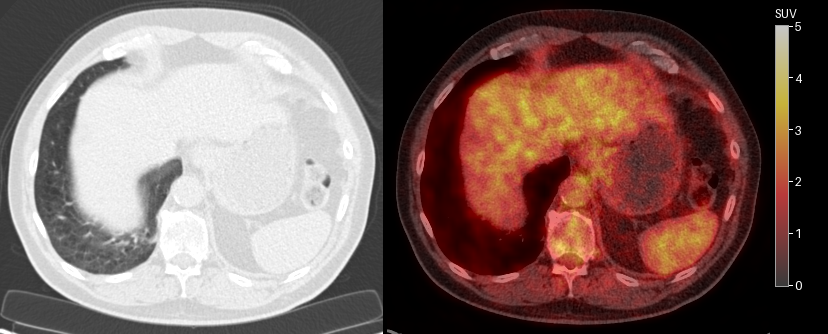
PET/CT with FDG, transverse slice (lung window); CT on the left, PET fused with CT on the right.
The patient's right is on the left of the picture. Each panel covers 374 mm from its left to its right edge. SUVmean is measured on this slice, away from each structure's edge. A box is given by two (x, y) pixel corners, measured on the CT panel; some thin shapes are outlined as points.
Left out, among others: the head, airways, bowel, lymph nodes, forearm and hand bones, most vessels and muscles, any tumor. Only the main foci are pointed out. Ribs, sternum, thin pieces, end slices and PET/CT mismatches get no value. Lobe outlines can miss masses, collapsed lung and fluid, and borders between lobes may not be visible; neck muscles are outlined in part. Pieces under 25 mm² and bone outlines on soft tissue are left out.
Lower chest and upper abdomen.
Liver (72, 62)-(266, 227): SUVmean about 2.6. Right lower lobe outline (77, 98) (79, 101) (68, 138) (73, 197) (79, 211) (110, 235) (130, 233) (143, 224) (146, 212) (140, 179) (146, 173) (172, 159) (179, 159) (182, 164) (182, 172) (171, 182) (157, 210) (153, 251) (142, 263) (116, 274) (94, 274) (64, 260) (50, 243) (35, 204) (34, 179) (47, 113) (50, 108): SUVmean about 0.7. The right middle lobe is at outline (118, 58) (123, 58) (125, 67) (118, 67) (92, 81) (79, 97) (52, 107) (84, 68) (95, 62). Spleen, (252, 210)-(331, 272), SUVmean about 2.5. Stomach, (209, 102)-(297, 214), SUVmean about 1.2. Aorta (172, 176)-(202, 206): SUVmean about 2.3. Inferior vena cava, (151, 144)-(174, 163), SUVmean about 1.9. Left deep back muscles (189, 275)-(259, 306): SUVmean about 1.2. Right deep back muscles, (106, 272)-(176, 301), SUVmean about 1.1. Vertebra (160, 212)-(206, 261) and outline (197, 265) (199, 274) (189, 275) (185, 279) (183, 285) (185, 295) (181, 295) (183, 289) (181, 288) (180, 279) (176, 275) (166, 272) (167, 267) (177, 267) (185, 270) (194, 269): SUVmean about 2.3. Right ribs: (47, 82)-(66, 106) and (30, 150)-(37, 174) and (34, 212)-(45, 235) and (61, 262)-(83, 278) and (106, 273)-(131, 281). Left ribs: (321, 91)-(336, 111) and (344, 139)-(351, 157) and (338, 195)-(348, 218) and (286, 267)-(310, 281) and (229, 274)-(251, 286).